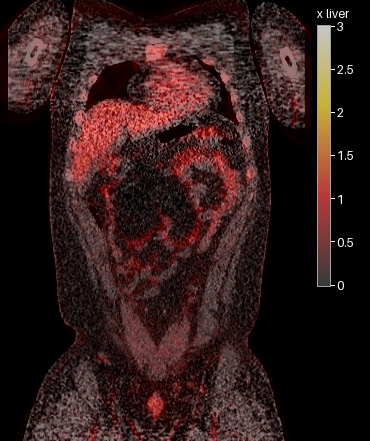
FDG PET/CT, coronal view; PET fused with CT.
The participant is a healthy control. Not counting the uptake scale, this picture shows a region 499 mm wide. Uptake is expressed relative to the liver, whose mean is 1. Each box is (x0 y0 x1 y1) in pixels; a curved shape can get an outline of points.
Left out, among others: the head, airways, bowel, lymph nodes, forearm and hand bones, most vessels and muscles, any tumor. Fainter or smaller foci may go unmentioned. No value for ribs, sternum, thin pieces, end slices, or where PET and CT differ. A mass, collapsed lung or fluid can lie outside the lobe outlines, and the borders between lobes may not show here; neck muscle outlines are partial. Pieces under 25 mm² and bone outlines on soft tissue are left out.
The plane lies in the front part of the trunk.
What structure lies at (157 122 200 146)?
Stomach, mean uptake 0.1 times the liver's.
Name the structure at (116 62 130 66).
Right upper lobe.
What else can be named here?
Liver: outline 105,101 120,101 144,113 163,114 179,120 181,124 169,126 157,134 137,141 132,141 130,136 126,134 125,144 122,144 111,154 98,155 96,158 98,170 90,179 82,197 79,197 70,169 74,152 77,148 75,132 84,114 93,105 102,104; here 0.9 times the whole liver's mean
Left ventricle: (194 86 204 100)
Sternum: (145 38 166 59)
Right middle lobe: (86 64 137 109); mean uptake 0.2 times the liver's
Left upper lobe: outline 197,60 213,69 219,75 224,90 228,92 231,109 235,114 235,121 231,121 218,112 218,108 222,103 220,82
Left humerus: (280 47 295 77); mean uptake 0.3 times the liver's
Right ribs: (89 76 95 83) and (80 92 86 100) and (75 113 81 122) and (69 139 74 148) and (65 170 71 179)
Myocardium: (183 76 211 107); mean uptake 0.7 times the liver's
Right ventricle: (144 63 191 113); mean uptake 0.7 times the liver's
Left ribs: (220 73 227 81) and (230 92 235 100) and (236 113 241 121) and (243 136 248 146)
Right humerus: (26 38 42 65); mean uptake 0.3 times the liver's
Gallbladder: (97 155 111 167); mean uptake 0.7 times the liver's